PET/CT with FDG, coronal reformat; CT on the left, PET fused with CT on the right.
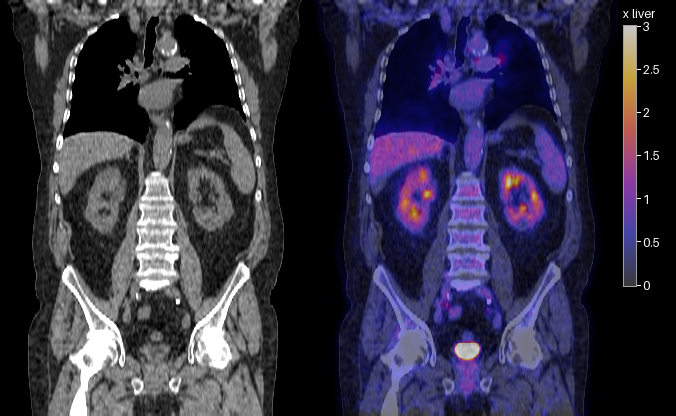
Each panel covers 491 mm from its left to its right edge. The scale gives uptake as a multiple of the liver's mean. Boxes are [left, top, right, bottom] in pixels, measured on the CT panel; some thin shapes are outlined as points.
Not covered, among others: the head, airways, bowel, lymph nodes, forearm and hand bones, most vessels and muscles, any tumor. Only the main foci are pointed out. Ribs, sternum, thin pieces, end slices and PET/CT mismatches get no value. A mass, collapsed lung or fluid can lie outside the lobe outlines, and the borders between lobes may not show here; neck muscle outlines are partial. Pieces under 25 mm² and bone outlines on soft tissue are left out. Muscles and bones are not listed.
The plane lies in the middle of the trunk.
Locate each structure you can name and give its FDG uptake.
Outlined structures:
Right adrenal gland: [125, 153, 129, 162]
Urinary bladder: [141, 344, 170, 356]; peak above 3 times the liver's mean, the top of the scale
Left kidney: [188, 166, 233, 230]; mean uptake 1.3 times the liver's
Right kidney: [84, 166, 124, 234]; mean uptake 1.4 times the liver's
Liver: [59, 131, 132, 196]; mean uptake on this slice 1.1 times the whole liver's mean
Left lower lobe: [174, 88, 244, 127]; mean uptake 0.2 times the liver's
Right lower lobe: [64, 88, 148, 140]; mean uptake 0.4 times the liver's
Right middle lobe: [95, 81, 120, 93]
Left upper lobe: [176, 16, 236, 93]; mean uptake 0.3 times the liver's
Right upper lobe: [73, 19, 135, 93]; mean uptake 0.2 times the liver's
Spleen: [221, 125, 254, 193] and [188, 116, 214, 130]; mean uptake 0.8 times the liver's
Stomach: [177, 131, 190, 143]
Left atrium: [141, 81, 170, 108]; mean uptake 0.8 times the liver's
Aorta: [153, 122, 172, 171] and [158, 38, 176, 52]; mean uptake 0.8 times the liver's
Right iliac artery: [127, 300, 129, 306]
Left iliac vein: [164, 285, 179, 296]
Left external iliac vein: [182, 313, 190, 327]
Right iliac vein: [130, 282, 138, 296] and [123, 307, 130, 324]
Portal and splenic vein: [210, 150, 225, 162]
Pulmonary artery: [166, 59, 184, 71] and [138, 75, 145, 80] and [126, 78, 131, 83]; mean uptake 0.7 times the liver's
On PET there is increased uptake at [194, 175, 208, 187], [210, 206, 213, 209] and [221, 191, 225, 199], in or next to the left kidney (highest among them: peak above 3 times the liver's mean, the top of the scale). Increased uptake in or close to the right kidney lies at [92, 200, 95, 205], [100, 206, 105, 218] and [113, 191, 118, 196]; highest among them: peak uptake 2.8 times the liver's mean.